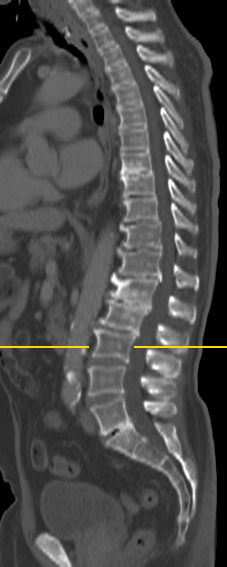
Sagittal CT along the spine; the yellow line, broken over the vertebra, marks the level of the next picture.
The slice is at L3.
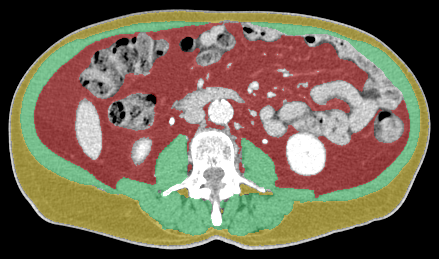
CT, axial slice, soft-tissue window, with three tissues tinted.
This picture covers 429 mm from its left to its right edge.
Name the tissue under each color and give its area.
Red: visceral fat, 255 cm²
Green: skeletal muscle, 149 cm²
Yellow: subcutaneous fat, 155 cm²